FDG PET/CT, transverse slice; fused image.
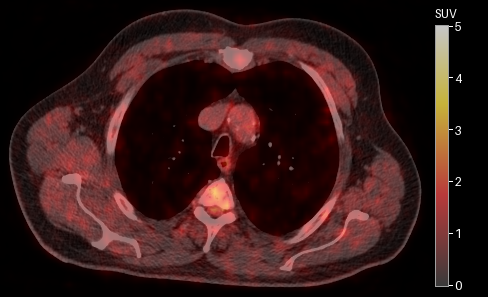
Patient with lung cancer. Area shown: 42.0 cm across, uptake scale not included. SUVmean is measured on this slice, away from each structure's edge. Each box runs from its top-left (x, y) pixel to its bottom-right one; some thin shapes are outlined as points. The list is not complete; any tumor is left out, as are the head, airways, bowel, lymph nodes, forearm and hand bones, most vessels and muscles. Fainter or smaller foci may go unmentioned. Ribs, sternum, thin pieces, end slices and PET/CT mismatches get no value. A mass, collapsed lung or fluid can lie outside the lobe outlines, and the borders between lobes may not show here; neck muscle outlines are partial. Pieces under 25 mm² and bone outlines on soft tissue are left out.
The slice passes through the chest.
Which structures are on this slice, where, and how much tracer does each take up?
| Structure | Location | Uptake |
|---|---|---|
| left lower lobe | (236, 179) to (316, 233) | SUVmean 0.3 |
| left upper lobe | (232, 63) to (338, 210) | SUVmean 0.3 |
| right upper lobe | (115, 62) to (233, 218) | SUVmean 0.3 |
| aorta | (229, 105) to (253, 133) | SUVmean 1.4 |
| left deep back muscles | (216, 227) to (248, 255) | SUVmean 0.8 |
| right deep back muscles | (173, 221) to (205, 250) | SUVmean 0.8 |
| left scapula | outline (353, 210) (365, 213) (367, 218) (351, 219) (336, 241) (319, 250) (300, 254) (293, 261) (290, 269) (281, 268) (294, 255) (334, 240) (342, 232) (346, 219) | - |
| right scapula | outline (73, 173) (81, 179) (79, 197) (82, 204) (111, 231) (134, 239) (139, 256) (125, 241) (112, 240) (103, 248) (92, 244) (101, 237) (102, 230) (79, 204) (76, 186) (62, 180) | SUVmean 0.9 |
| sternum | (220, 47) to (253, 70) | - |
| vertebra | (200, 179) to (233, 208) and outline (196, 211) (205, 212) (214, 220) (229, 214) (235, 219) (225, 222) (216, 231) (207, 250) (205, 245) (208, 241) (208, 226) (197, 218) | SUVmean 2.1 |
| right ribs | outline (126, 97) (128, 97) (127, 105) (119, 123) (113, 151) (109, 153) (109, 126) (115, 112) and (115, 194) to (139, 221) | - |
| left ribs | outline (300, 63) (313, 69) (327, 88) (341, 122) (341, 142) (337, 138) (333, 115) (322, 89) and outline (334, 197) (332, 207) (318, 227) (299, 241) (288, 242) | - |